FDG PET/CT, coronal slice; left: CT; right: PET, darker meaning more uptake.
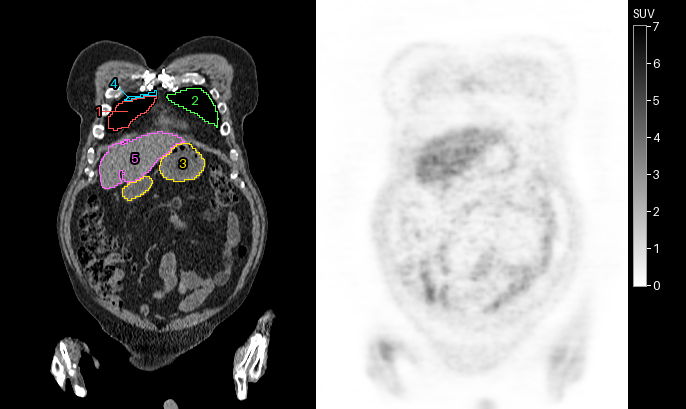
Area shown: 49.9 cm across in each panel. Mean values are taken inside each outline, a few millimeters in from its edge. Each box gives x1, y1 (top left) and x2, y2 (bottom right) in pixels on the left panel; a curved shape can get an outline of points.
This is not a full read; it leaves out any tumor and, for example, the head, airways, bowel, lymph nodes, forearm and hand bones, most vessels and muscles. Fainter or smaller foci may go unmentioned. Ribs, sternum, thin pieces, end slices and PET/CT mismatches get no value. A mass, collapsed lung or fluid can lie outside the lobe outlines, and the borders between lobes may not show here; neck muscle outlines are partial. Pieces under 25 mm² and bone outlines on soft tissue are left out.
The plane lies in the front part of the trunk.
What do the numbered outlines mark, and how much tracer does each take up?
1: right middle lobe, SUVmean 0.3, well below the liver
2: left upper lobe, SUVmean 0.3, well below the liver
3: stomach, SUVmean 0.9, well below the liver
4: right upper lobe
5: liver, SUVmean 2.6
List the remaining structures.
Right ventricle: x1=172 y1=120 x2=184 y2=127
Sternum: x1=147 y1=69 x2=169 y2=89
Right ribs: x1=106 y1=88 x2=115 y2=98 and x1=99 y1=105 x2=111 y2=115 and x1=94 y1=126 x2=104 y2=138 and x1=89 y1=148 x2=93 y2=151
Left ribs: x1=209 y1=90 x2=217 y2=97 and x1=218 y1=103 x2=225 y2=112 and x1=220 y1=124 x2=228 y2=134